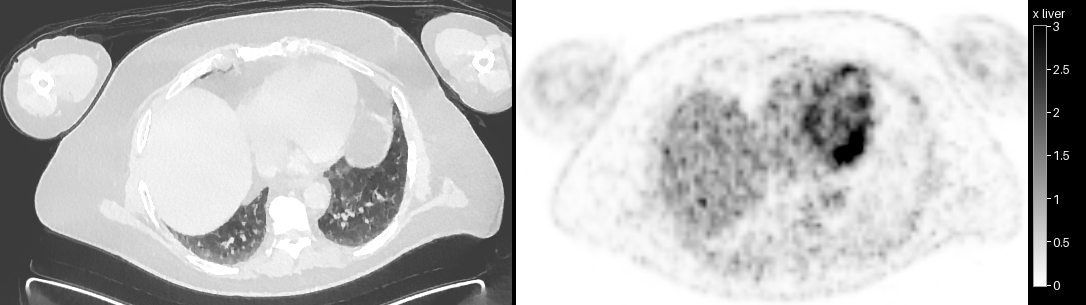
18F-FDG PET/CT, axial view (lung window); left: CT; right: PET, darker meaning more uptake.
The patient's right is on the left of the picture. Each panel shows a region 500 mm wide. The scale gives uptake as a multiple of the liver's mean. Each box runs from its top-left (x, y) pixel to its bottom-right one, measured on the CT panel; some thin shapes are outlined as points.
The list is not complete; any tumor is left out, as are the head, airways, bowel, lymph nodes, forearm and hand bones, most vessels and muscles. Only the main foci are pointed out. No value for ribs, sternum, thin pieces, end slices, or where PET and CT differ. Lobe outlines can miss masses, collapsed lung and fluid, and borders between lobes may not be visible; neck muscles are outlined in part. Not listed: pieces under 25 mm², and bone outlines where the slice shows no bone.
Lower chest and upper abdomen.
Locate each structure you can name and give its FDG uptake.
Liver, (144, 87) to (251, 233), mean uptake on this slice 1.1 times the whole liver's mean. Lower lobe of the left lung (318, 121) to (407, 247): about 0.3 x liver. The lower lobe of the right lung is at (170, 187) to (268, 264), about 0.4 x liver. Upper lobe of the left lung at (393, 102) to (401, 121). Heart muscle outline (328, 68) (345, 69) (350, 74) (356, 86) (356, 104) (339, 150) (325, 161) (314, 161) (309, 156) (326, 144) (332, 122) (348, 96) (346, 80) (342, 76) (332, 76) (323, 83) (314, 100) (313, 115) (300, 129) (299, 145) (289, 139) (288, 129) (304, 94): about 2.5 x liver. The left atrium is at (292, 156) to (303, 167). Right atrium, (240, 108) to (282, 170), about 0.9 x liver. Left ventricle (300, 77) to (347, 155): about 1.4 x liver. The right ventricle is at (251, 65) to (327, 138), about 1.0 x liver. The aorta is at (304, 182) to (329, 209), about 1.0 x liver. The IVC is at (259, 165) to (277, 177). The left paraspinal muscles are at (300, 248) to (337, 267), about 0.4 x liver. Right paraspinal muscles (255, 251) to (291, 273): about 0.5 x liver. Left humerus (473, 49) to (495, 72): about 0.2 x liver. Right humerus, (30, 70) to (52, 94), about 0.3 x liver. Sternum at (240, 41) to (282, 60). Vertebra at (270, 198) to (307, 233) and (278, 239) to (311, 258). Right ribs: (167, 71) to (190, 98) and (137, 109) to (150, 150) and (140, 180) to (157, 225) and outline (188, 254) (206, 262) (237, 270) (231, 273) (206, 272) (199, 265) (189, 261) (186, 256). Left ribs: (337, 53) to (371, 75) and (392, 86) to (407, 115) and (408, 142) to (416, 185) and outline (397, 220) (393, 232) (379, 247) (371, 252) (355, 255) (355, 251) (367, 246).